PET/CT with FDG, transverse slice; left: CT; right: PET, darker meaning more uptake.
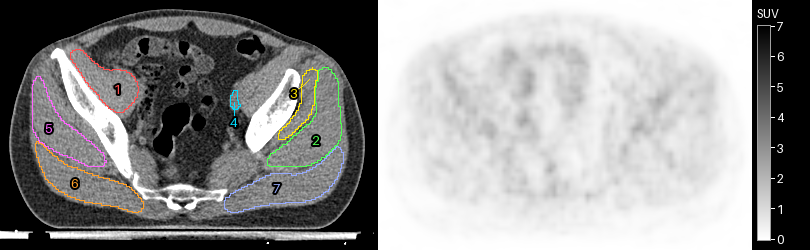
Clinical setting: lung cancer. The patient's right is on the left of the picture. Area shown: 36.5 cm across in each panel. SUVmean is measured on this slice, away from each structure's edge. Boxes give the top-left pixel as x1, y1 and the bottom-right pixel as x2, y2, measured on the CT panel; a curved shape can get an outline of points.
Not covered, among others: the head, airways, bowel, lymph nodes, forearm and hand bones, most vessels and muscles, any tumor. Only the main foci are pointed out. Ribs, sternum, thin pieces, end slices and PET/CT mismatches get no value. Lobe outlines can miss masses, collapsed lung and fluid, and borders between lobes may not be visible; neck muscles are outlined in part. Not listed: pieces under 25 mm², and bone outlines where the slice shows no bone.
Pelvic level.
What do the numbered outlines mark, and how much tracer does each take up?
1: right iliopsoas, SUVmean 1.0
2: left gluteus medius, SUVmean 0.9
3: left gluteus minimus, SUVmean 1.1
4: left iliac vein
5: right gluteus medius, SUVmean 0.8
6: right gluteus maximus, SUVmean 0.7
7: left gluteus maximus, SUVmean 0.7
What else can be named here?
Left iliac artery: x1=233 y1=80 x2=240 y2=89
Right iliac artery: x1=138 y1=76 x2=144 y2=86
Right iliac vein: x1=138 y1=86 x2=143 y2=99
Right gluteus minimus: outline 48,63 57,67 64,95 92,127 94,135 85,134 56,108 45,85; SUVmean 1.0
Left iliopsoas: x1=238 y1=47 x2=297 y2=109; SUVmean 0.9
Left ilium: x1=246 y1=69 x2=299 y2=151; SUVmean 1.5
Right ilium: outline 56,48 63,51 87,88 123,125 132,172 129,177 120,173 93,126 71,104 61,65 51,56; SUVmean 1.5
Sacrum: outline 134,177 137,186 150,191 185,185 200,191 225,193 221,200 197,200 193,208 186,208 186,201 179,200 176,203 179,208 173,210 162,199 143,199 134,187; SUVmean 1.1